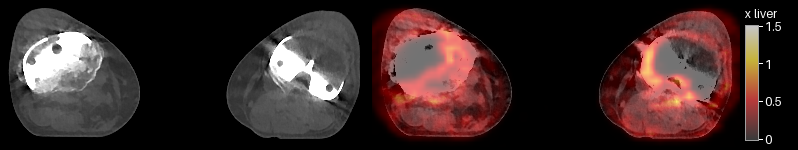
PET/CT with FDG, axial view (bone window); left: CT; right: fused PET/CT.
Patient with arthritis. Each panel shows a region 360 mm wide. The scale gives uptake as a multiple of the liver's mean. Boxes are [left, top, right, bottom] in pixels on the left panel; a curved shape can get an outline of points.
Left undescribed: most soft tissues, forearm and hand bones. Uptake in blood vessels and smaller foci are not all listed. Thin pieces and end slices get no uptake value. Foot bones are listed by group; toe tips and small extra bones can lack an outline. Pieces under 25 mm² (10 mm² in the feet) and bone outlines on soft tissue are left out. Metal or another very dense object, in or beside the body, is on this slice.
Knee region.
The left femur is at [321, 79, 345, 99]. Left tibia at [270, 33, 345, 98]. The right tibia is at [18, 31, 102, 98], about 0.4 x liver.
Focal uptake in the left tibia, at [271, 51, 279, 74]: up to 0.9 x liver. A blood vessel, other physiologic uptake, inflammation or a lesion can look like this.